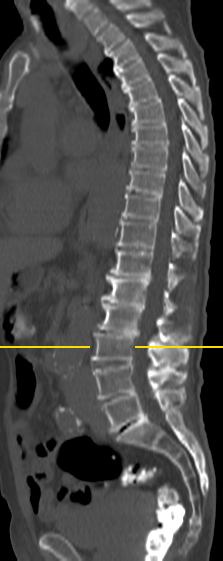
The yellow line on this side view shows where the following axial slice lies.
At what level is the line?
The line runs through the body of L3.
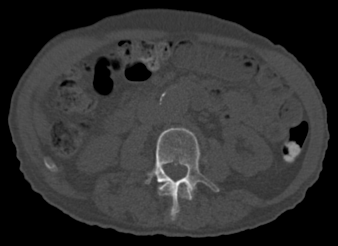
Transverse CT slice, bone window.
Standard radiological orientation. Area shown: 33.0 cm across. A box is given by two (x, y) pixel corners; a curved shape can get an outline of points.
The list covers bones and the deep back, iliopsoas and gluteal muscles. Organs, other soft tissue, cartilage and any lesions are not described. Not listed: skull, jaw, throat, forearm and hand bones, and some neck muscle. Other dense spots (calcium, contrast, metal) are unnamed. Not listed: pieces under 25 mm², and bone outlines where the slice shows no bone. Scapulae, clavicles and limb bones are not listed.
[{"structure": "part of L2", "location": "(159, 183)-(169, 194) and (180, 187)-(190, 199)"}, {"structure": "L3", "location": "outline (171, 127) (193, 133) (198, 144) (198, 171) (218, 187) (218, 191) (213, 191) (203, 182) (197, 182) (195, 188) (190, 189) (186, 183) (180, 182) (176, 187) (178, 213) (173, 219) (173, 197) (168, 183) (159, 182) (156, 176) (151, 177) (149, 183) (145, 182) (150, 177) (148, 174) (156, 168) (157, 138)"}, {"structure": "right rib 11", "location": "(43, 157)-(56, 169)"}, {"structure": "left paraspinal muscles", "location": "(182, 194)-(241, 228)"}, {"structure": "right paraspinal muscles", "location": "(100, 181)-(167, 223)"}, {"structure": "left psoas muscle", "location": "(207, 141)-(227, 180)"}, {"structure": "right psoas muscle", "location": "(120, 127)-(146, 168)"}]